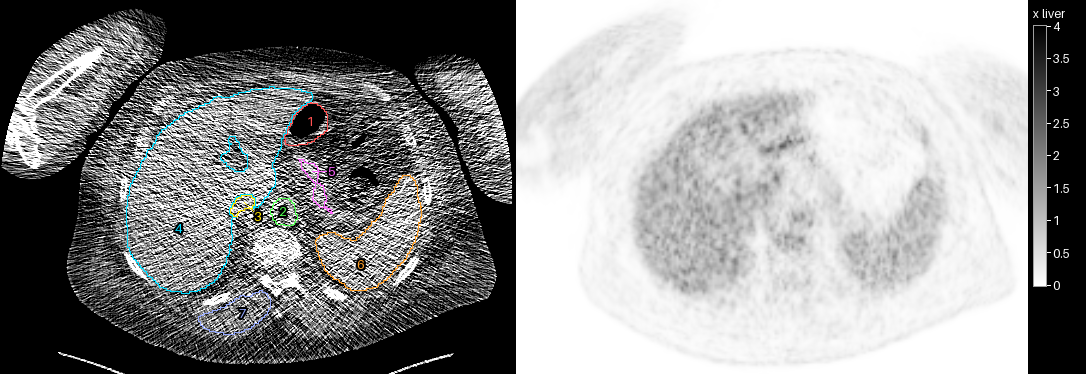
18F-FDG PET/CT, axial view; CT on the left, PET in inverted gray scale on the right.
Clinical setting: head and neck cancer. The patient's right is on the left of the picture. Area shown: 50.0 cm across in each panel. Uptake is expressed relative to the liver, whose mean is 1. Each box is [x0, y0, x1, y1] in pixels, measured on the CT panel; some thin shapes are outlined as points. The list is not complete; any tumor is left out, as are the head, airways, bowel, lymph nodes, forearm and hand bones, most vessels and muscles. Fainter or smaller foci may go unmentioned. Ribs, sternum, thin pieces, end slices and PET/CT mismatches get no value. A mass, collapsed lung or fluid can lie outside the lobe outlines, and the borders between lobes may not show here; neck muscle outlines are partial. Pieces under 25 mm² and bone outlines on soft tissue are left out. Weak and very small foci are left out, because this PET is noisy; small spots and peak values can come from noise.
Abdominal level.
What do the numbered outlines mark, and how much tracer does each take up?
1: stomach, mean uptake 0.1 times the liver's; in or next to it: peak uptake 2.4 times the liver's mean
2: aorta, mean uptake 0.9 times the liver's
3: inferior vena cava, mean uptake 1.1 times the liver's
4: liver, here 1.1 times the whole liver's mean
5: pancreas
6: spleen, mean uptake 0.9 times the liver's
7: right deep back muscles, mean uptake 0.2 times the liver's
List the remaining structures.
Right adrenal gland: [232, 220, 238, 237]
Portal and splenic vein: [227, 159, 238, 168]
Left deep back muscles: [283, 292, 347, 332]; mean uptake 0.2 times the liver's
Right humerus: [9, 109, 40, 168]; mean uptake 0.2 times the liver's
Vertebrae (parts of two levels): [257, 229, 299, 255] and [260, 276, 304, 294]; mean uptake 1.1 times the liver's
Right ribs: [120, 179, 127, 199] and [126, 254, 145, 278] and [204, 293, 228, 304]
Left ribs: [407, 136, 414, 144] and [423, 180, 430, 203] and [394, 258, 416, 285] and [324, 289, 344, 298]